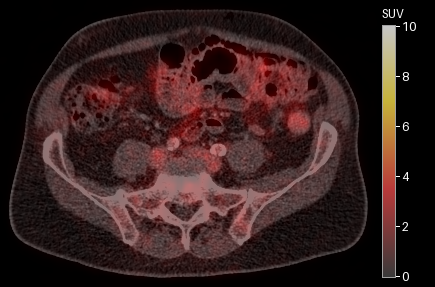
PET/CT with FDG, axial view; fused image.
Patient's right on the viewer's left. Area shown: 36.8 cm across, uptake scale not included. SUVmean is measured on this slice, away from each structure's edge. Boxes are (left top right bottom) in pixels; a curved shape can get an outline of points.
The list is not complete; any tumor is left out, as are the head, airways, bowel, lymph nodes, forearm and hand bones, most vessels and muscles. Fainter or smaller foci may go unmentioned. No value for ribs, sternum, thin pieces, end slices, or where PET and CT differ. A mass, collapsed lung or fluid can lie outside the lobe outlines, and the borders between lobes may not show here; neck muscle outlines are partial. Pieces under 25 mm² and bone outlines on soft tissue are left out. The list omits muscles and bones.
Pelvis.
On this slice:
Left iliac artery: (211 144 225 155)
Right iliac artery: (166 138 179 150)
Left iliac vein: (185 147 222 172); SUVmean about 2.1
Right common iliac vein: (149 147 167 166); SUVmean about 2.5